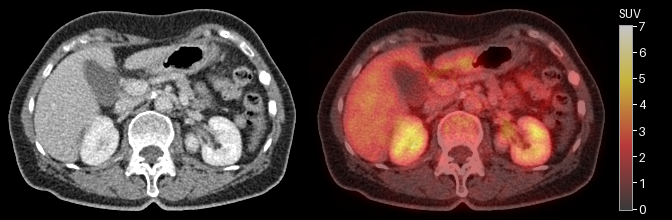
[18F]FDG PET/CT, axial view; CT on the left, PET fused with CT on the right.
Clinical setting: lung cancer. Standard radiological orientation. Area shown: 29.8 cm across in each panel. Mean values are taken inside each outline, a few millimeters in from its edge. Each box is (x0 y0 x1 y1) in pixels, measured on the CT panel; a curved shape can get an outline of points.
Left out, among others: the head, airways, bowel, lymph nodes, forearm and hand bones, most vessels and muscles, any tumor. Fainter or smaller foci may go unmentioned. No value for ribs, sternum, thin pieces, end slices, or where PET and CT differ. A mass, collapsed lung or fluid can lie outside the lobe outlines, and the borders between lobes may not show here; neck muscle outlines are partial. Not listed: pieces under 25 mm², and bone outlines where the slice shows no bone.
Abdomen.
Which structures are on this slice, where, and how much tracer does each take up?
Gallbladder (82 60 115 100): SUVmean 1.4, below the liver. Left kidney, (201 117 242 165) and (186 135 197 149), SUVmean 3.7, above the liver. Right kidney, (79 115 118 165), SUVmean 4.2, above the liver. Liver (35 46 114 162) and (124 46 174 68): SUVmean 2.8. The pancreas is at outline 167,70 183,74 194,96 205,106 193,106 192,101 187,100 179,91 174,79 162,77 152,80 156,77 152,72, SUVmean 2.0, below the liver. The spleen is at (250 123 263 148). Stomach, (149 43 217 73), SUVmean 1.0, well below the liver. The aorta is at (155 95 171 109). Inferior vena cava: (115 98 137 113). Portal and splenic vein, (126 80 148 94) and (179 94 188 103), SUVmean 2.4, similar to the liver. Left deep back muscles, (161 166 223 199), SUVmean 0.9. Right deep back muscles (78 169 143 197): SUVmean 0.9. Left psoas at (175 132 180 148). Right psoas: (121 135 128 151). Vertebrae (parts of two levels), (126 110 175 176) and (136 163 165 196), SUVmean 2.6. Right ribs: (44 64 52 74) and (30 98 32 109) and (36 141 43 153) and (67 164 78 168). Left ribs at (241 43 252 54) and (259 70 269 83) and (270 101 275 113) and (264 138 271 149) and (226 166 238 168).
Increased uptake in or close to the left kidney lies at (222 127 233 137); peak SUV 5.2 in this picture. On PET there is increased uptake at (86 128 112 153), in or next to the right kidney (peak SUV 5.4 in this picture).